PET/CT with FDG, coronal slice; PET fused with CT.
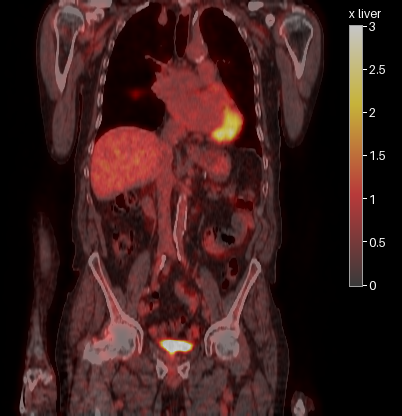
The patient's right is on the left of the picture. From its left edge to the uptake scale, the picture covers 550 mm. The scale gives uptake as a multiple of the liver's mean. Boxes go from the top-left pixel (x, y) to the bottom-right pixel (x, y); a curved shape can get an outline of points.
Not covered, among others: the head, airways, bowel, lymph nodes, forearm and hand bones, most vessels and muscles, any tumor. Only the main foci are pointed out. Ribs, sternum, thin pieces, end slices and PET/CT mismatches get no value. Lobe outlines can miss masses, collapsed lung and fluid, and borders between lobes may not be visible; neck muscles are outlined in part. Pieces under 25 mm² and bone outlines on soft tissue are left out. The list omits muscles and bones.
The plane lies in the middle of the trunk.
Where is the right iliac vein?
At (138, 303) to (143, 315).
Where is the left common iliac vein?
At (168, 247) to (175, 259).
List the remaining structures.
Left iliac vein: (202, 303) to (208, 318)
Right atrium: (169, 122) to (180, 130)
Portal or splenic vein: (205, 185) to (208, 190)
Upper lobe of the right lung: (105, 3) to (174, 90); about 0.2 x liver
Lower lobe of the left lung: (238, 125) to (261, 152)
Aorta: (173, 188) to (187, 240) and (186, 44) to (204, 58); about 0.7 x liver
Heart muscle: (207, 109) to (241, 143); about 1.9 x liver
Left iliac artery: (197, 278) to (199, 287)
Pancreas: (208, 188) to (234, 199); about 0.4 x liver
Left common iliac artery: (176, 238) to (185, 262)
IVC: (155, 122) to (185, 243); about 0.7 x liver
Bladder: (156, 338) to (191, 352); peak above the display maximum of 3 x liver
Middle lobe of the right lung: (103, 81) to (163, 108); about 0.2 x liver
Left ventricle: (208, 113) to (231, 133); about 1.2 x liver
Stomach with its contents: (191, 147) to (231, 180); about 0.7 x liver
Liver: (91, 125) to (158, 199); here 1.1 times the whole liver's mean
Right iliac artery: (153, 253) to (165, 281) and (143, 288) to (148, 293)
Pulmonary artery: (162, 63) to (215, 90); about 0.7 x liver
Upper lobe of the left lung: (199, 6) to (254, 127); about 0.2 x liver
Left atrium: (169, 94) to (220, 130); about 0.8 x liver
Lower lobe of the right lung: (95, 106) to (163, 140); about 0.1 x liver
Right common iliac vein: (157, 244) to (165, 255)